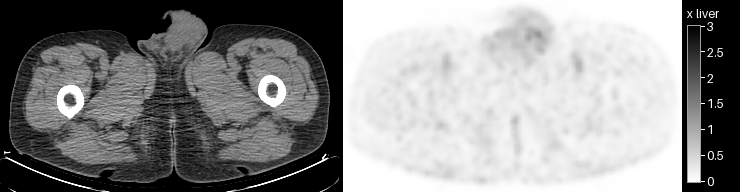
FDG PET/CT, axial slice; left: CT; right: PET, darker meaning more uptake.
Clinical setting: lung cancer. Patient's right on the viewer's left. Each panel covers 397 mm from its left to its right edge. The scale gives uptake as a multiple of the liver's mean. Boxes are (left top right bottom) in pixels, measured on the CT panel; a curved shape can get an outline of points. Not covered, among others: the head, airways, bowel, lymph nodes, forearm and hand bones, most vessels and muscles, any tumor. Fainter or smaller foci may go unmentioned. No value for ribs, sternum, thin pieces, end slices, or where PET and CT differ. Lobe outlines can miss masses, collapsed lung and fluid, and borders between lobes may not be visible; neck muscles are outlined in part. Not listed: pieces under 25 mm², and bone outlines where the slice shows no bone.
Level of the upper thighs, below the pelvic bones.
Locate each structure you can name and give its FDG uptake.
On this slice:
Left gluteus maximus: (225 118 288 159); about 0.2 x liver
Right gluteus maximus: (59 126 131 162); about 0.2 x liver
Left femur: (258 75 285 106); about 0.2 x liver
Right femur: (57 85 83 117); about 0.3 x liver